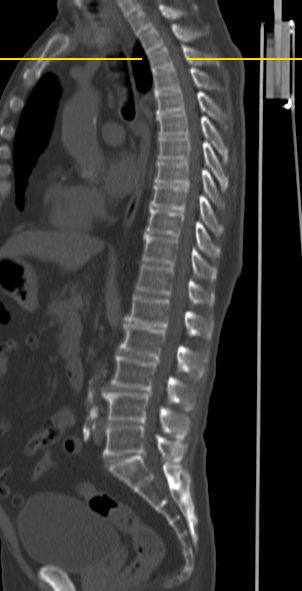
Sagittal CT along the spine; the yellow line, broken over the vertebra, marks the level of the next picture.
Level: T3.
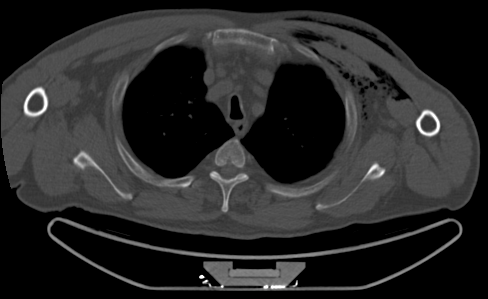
Transverse CT slice, bone window.
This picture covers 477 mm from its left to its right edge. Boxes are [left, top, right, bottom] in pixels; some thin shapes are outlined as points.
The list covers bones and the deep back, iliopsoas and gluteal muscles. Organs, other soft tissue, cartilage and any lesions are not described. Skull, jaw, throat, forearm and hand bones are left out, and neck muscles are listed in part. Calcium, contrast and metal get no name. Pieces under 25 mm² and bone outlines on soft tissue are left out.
| Structure | Location |
|---|---|
| T3 | [215, 140, 245, 167] and outline 211,172 216,172 226,180 238,174 248,175 247,179 235,183 231,188 228,194 227,211 221,210 223,189 216,180 212,179 |
| left rib 2 | [297, 46, 319, 60] |
| left rib 3 | [346, 94, 356, 145] |
| left rib 4 | outline 326,178 328,178 327,182 323,183 317,190 299,196 288,196 272,190 273,188 310,188 |
| right rib 2 | [154, 37, 182, 53] |
| right rib 3 | [112, 77, 126, 110] |
| right rib 4 | outline 117,140 126,153 155,180 183,177 192,177 192,180 183,187 147,182 124,162 |
| sternum | [212, 29, 272, 53] |
| left humerus | [415, 109, 439, 136] |
| right humerus | [23, 86, 48, 117] |
| left scapula | outline 375,161 384,168 381,176 363,181 339,203 324,208 317,207 318,203 329,204 347,195 359,184 |
| right scapula | outline 81,149 96,161 120,190 130,193 131,196 121,196 93,167 82,169 77,166 74,157 |
| left paraspinal muscles | [232, 184, 268, 211] |
| right paraspinal muscles | [186, 181, 220, 210] |